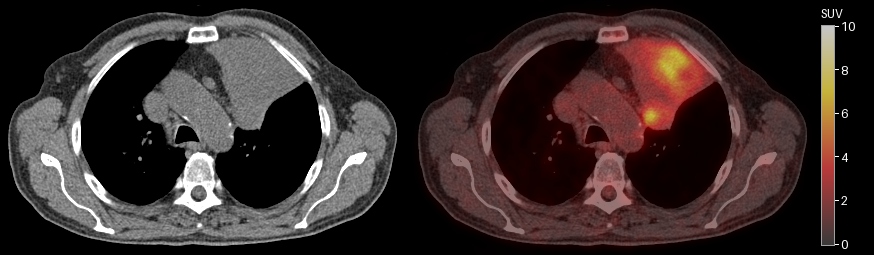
18F-FDG PET/CT, axial slice; left: CT; right: fused PET/CT.
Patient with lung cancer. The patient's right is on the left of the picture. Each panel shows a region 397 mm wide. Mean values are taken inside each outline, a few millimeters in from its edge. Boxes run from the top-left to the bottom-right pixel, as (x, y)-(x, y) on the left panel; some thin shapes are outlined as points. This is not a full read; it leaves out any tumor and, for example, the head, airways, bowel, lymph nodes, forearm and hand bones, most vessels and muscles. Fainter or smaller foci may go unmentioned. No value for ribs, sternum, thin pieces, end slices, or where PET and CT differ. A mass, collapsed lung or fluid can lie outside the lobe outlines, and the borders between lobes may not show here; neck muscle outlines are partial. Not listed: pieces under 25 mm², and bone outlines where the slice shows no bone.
Thoracic level.
The upper lobe of the left lung is at (216, 85)-(319, 207), mean SUV 0.4. Upper lobe of the right lung (82, 41)-(184, 204): mean SUV 0.6. The aorta is at (165, 74)-(232, 151), mean SUV 1.7. The left paraspinal muscles are at (205, 208)-(238, 228), mean SUV 0.8. Right paraspinal muscles (159, 208)-(193, 228): mean SUV 0.9. Left scapula at outline (361, 152) (365, 153) (364, 159) (360, 163) (351, 164) (345, 168) (334, 193) (309, 211) (306, 226) (295, 227) (314, 203) (332, 191) (347, 159). Right scapula: outline (43, 153) (58, 161) (68, 195) (78, 204) (91, 210) (100, 223) (113, 232) (95, 229) (94, 216) (67, 197) (62, 189) (58, 170) (43, 163) (41, 159). The sternum is at (188, 26)-(217, 42). Vertebra, (174, 152)-(221, 211), mean SUV 1.3. Right ribs: (88, 48)-(129, 91) and (73, 121)-(79, 154) and (85, 174)-(112, 204) and (176, 179)-(181, 189). Left ribs: (270, 40)-(310, 79) and (319, 106)-(329, 136) and (300, 161)-(321, 193) and (216, 181)-(220, 189).
Increased uptake in the chest, left of the midline, next to the upper lobe of the left lung and a left rib covers (224, 40)-(294, 129) (SUV up to 7.5 here).